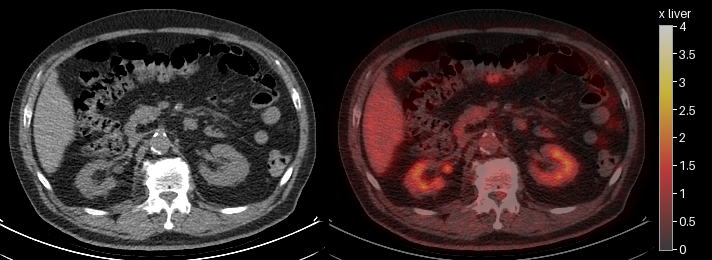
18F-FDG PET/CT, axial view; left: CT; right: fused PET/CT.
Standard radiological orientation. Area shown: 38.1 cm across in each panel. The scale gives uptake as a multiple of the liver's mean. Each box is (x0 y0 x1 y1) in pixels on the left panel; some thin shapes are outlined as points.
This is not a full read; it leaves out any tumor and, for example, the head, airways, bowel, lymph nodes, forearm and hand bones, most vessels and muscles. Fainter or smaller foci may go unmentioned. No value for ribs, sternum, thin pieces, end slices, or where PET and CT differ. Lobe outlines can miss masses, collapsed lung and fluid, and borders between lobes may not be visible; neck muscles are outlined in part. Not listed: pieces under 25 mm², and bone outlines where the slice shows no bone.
Abdomen.
[{"structure": "left kidney", "location": "(199 144 248 185)", "uptake": "mean uptake 1.5 times the liver's"}, {"structure": "right kidney", "location": "(75 160 115 197)", "uptake": "mean uptake 1.4 times the liver's"}, {"structure": "liver", "location": "(33 71 74 173)", "uptake": "here 1.1 times the whole liver's mean"}, {"structure": "pancreas", "location": "(132 104 159 123)", "uptake": "mean uptake 0.8 times the liver's"}, {"structure": "aorta", "location": "(148 133 170 153)", "uptake": "mean uptake 0.8 times the liver's"}, {"structure": "inferior vena cava", "location": "(129 134 140 144)"}, {"structure": "left deep back muscles", "location": "(175 209 232 233)", "uptake": "mean uptake 0.4 times the liver's"}, {"structure": "right deep back muscles", "location": "(85 213 163 236)", "uptake": "mean uptake 0.5 times the liver's"}, {"structure": "vertebrae (parts of two levels)", "location": "(138 160 190 212) and (164 203 182 229)", "uptake": "mean uptake 0.7 times the liver's"}, {"structure": "right ribs", "location": "(24 109 31 126) and (38 173 50 188) and (85 208 105 214)"}, {"structure": "left ribs", "location": "(293 95 300 108) and (281 168 291 184) and (221 207 246 213)"}]